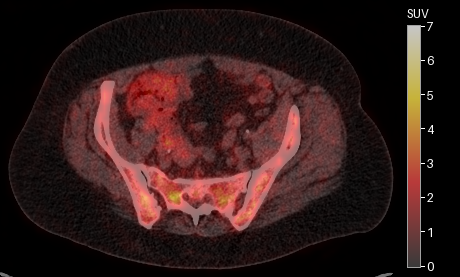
18F-FDG PET/CT, axial view; PET fused with CT.
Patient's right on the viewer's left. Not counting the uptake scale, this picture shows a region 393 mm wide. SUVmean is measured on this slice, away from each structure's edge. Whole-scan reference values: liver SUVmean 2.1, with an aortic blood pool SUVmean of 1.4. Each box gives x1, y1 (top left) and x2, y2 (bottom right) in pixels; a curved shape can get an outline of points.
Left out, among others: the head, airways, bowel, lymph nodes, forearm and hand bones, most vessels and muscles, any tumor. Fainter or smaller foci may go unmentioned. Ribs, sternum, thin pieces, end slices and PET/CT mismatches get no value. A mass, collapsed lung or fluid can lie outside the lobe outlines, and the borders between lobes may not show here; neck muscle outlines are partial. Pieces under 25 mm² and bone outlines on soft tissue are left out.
Pelvis.
| Structure | Location | Uptake |
|---|---|---|
| left iliac artery | x1=244 y1=130 x2=251 y2=137 | - |
| right iliac artery | x1=155 y1=133 x2=162 y2=140 | - |
| left iliac vein | x1=235 y1=147 x2=250 y2=162 | - |
| right iliac vein | x1=157 y1=141 x2=165 y2=152 | - |
| left paraspinal muscles | x1=200 y1=216 x2=227 y2=235 | mean SUV 0.5 |
| right paraspinal muscles | x1=163 y1=213 x2=191 y2=234 | mean SUV 0.6 |
| left gluteus maximus | outline 326,181 334,183 328,194 271,222 257,223 258,216 272,204 | mean SUV 0.5 |
| right gluteus maximus | x1=107 y1=200 x2=131 y2=219 | - |
| left gluteus medius | outline 318,98 328,99 336,112 342,141 339,162 327,174 269,197 274,184 296,167 314,146 312,103 | mean SUV 0.8 |
| right gluteus medius | outline 74,118 79,119 86,148 122,179 130,195 128,199 121,199 103,186 87,180 69,163 63,141 | mean SUV 0.7 |
| left gluteus minimus | x1=288 y1=103 x2=314 y2=166 | mean SUV 0.8 |
| right gluteus minimus | x1=84 y1=93 x2=106 y2=158 | mean SUV 0.8 |
| left iliopsoas muscle | x1=249 y1=93 x2=291 y2=162 | mean SUV 1.0 |
| right iliopsoas muscle | x1=109 y1=106 x2=154 y2=162 | mean SUV 0.9 |
| left iliac bone | outline 292,106 296,106 299,113 299,145 274,176 248,225 237,229 229,216 236,215 243,206 252,172 277,154 285,137 | mean SUV 2.3 |
| right iliac bone | outline 104,81 113,81 108,112 111,142 124,159 142,164 140,172 145,186 160,209 159,217 150,228 138,222 128,184 95,135 95,118 | mean SUV 2.3 |
| sacrum | x1=143 y1=167 x2=248 y2=225 | mean SUV 2.6 |